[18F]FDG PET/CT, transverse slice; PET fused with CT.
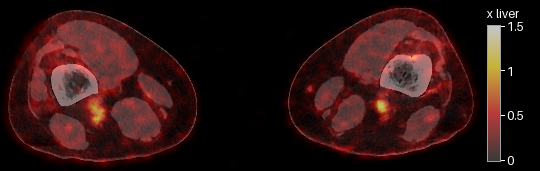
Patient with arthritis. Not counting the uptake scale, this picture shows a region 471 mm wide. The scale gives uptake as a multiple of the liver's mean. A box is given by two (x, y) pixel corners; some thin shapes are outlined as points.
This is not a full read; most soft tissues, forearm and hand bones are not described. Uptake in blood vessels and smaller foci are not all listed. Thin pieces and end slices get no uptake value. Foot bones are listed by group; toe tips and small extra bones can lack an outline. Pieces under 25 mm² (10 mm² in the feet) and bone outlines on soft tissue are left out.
Thigh level.
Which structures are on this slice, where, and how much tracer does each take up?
| Structure | Location | Uptake |
|---|---|---|
| left femur | (380, 53)-(432, 97) | mean uptake 0.1 times the liver's |
| right femur | (50, 64)-(97, 104) | mean uptake 0.1 times the liver's |